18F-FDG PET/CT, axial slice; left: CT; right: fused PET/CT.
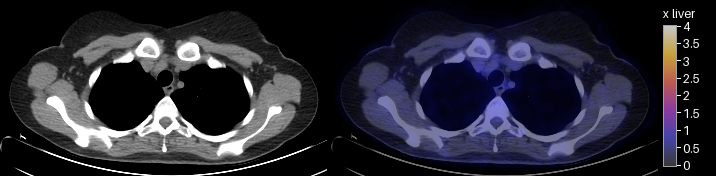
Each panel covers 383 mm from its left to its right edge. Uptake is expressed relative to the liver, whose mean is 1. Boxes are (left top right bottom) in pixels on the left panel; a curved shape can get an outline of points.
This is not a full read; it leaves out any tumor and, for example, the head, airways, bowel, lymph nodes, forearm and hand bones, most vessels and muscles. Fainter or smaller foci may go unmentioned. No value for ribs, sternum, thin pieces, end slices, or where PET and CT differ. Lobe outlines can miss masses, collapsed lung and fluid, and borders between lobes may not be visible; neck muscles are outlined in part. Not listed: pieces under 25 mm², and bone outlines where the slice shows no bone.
The slice passes through the chest.
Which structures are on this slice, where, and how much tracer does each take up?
| Structure | Location | Uptake |
|---|---|---|
| left upper lobe | (171 65 248 134) | mean uptake 0.2 times the liver's |
| right upper lobe | (90 61 163 129) | mean uptake 0.2 times the liver's |
| left deep back muscles | (168 133 192 149) | mean uptake 0.3 times the liver's |
| right deep back muscles | (137 133 160 149) | mean uptake 0.4 times the liver's |
| left clavicle | (178 43 200 60) | mean uptake 0.5 times the liver's |
| right clavicle | (134 38 159 56) | mean uptake 0.6 times the liver's |
| left scapula | outline 272,106 280,107 280,111 273,114 262,129 245,141 239,153 227,150 219,152 223,144 240,140 258,130 | - |
| right scapula | outline 54,95 60,98 72,120 84,127 87,124 104,130 110,144 108,146 102,138 95,135 88,138 87,145 77,143 76,133 47,102 | - |
| vertebrae (parts of two levels) | (155 97 177 117) and outline 157,116 161,116 158,123 163,129 165,130 174,118 180,126 188,130 190,135 182,134 176,129 164,132 157,129 140,135 140,130 150,125 | - |
| right ribs | (114 55 131 63) and (89 68 99 87) and (85 103 93 118) and outline 151,116 151,119 138,131 135,130 127,134 111,136 101,130 101,126 114,131 130,130 | - |
| left ribs | (208 57 224 68) and (244 77 252 96) and (243 110 253 124) and outline 179,115 205,135 219,136 234,133 221,140 213,141 206,139 191,131 181,121 | - |